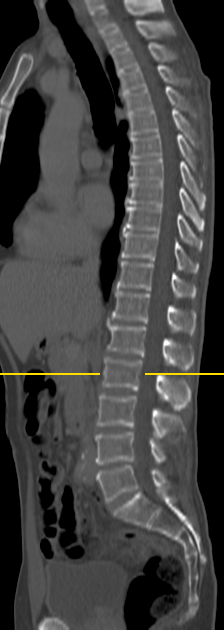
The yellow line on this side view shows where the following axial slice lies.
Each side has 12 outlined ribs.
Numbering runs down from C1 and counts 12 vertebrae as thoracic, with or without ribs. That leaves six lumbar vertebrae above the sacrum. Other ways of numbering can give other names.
The slice is at L3.
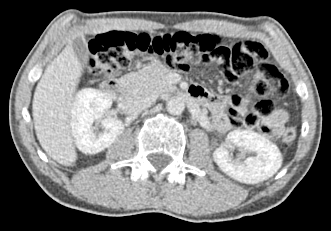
Transverse CT slice, soft-tissue window.
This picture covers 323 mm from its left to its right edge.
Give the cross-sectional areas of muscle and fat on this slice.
Subcutaneous fat: 46 cm²
Skeletal muscle: 136 cm², mean density 46 HU
Visceral fat: 40 cm², mean density -63 HU